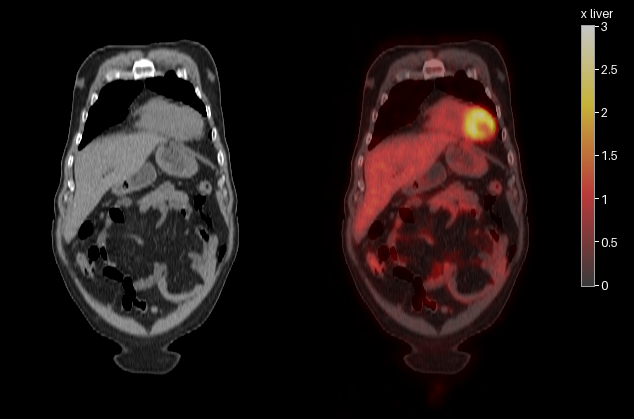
PET/CT with FDG, coronal view; left: CT; right: fused PET/CT.
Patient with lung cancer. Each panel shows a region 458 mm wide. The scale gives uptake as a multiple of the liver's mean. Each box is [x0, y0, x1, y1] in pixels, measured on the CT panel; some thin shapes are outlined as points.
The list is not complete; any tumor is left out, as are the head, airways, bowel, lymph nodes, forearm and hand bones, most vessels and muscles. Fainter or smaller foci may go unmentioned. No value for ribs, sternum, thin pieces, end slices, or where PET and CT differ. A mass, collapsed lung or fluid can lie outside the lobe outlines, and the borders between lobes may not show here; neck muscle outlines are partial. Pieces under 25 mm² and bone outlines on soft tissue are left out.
The plane lies in the front part of the trunk.
Anatomy and uptake:
Liver: outline 115,134 160,134 160,137 165,138 165,140 156,144 147,158 144,159 141,168 138,168 134,174 131,174 130,177 125,177 124,180 119,180 118,183 114,183 113,187 109,187 100,197 97,205 94,205 91,212 85,216 74,237 71,240 65,240 62,234 62,225 71,212 75,196 74,163 77,153 80,153 87,144 102,141 103,138 114,138; here 1.0 times the whole liver's mean
Right middle lobe: [78, 94, 135, 146]; mean uptake 0.2 times the liver's
Left upper lobe: outline 166,72 174,72 177,78 183,78 184,81 188,81 191,84 194,93 203,103 205,115 198,105 191,105 190,102 185,102 184,99 177,99 176,96 167,96 166,93 161,93 160,90 148,87 146,78 163,78; mean uptake 0.2 times the liver's
Right upper lobe: [100, 81, 141, 93]
Stomach: [155, 141, 197, 177] and [111, 163, 156, 196]; mean uptake 0.6 times the liver's
Myocardium: [177, 109, 203, 137]; peak uptake 2.6 times the liver's mean
Left ventricle: [186, 116, 198, 133]
Right ventricle: [137, 97, 186, 140]; mean uptake 0.9 times the liver's
Sternum: [133, 59, 154, 77]
Right rib: [82, 113, 84, 118]
Left ribs: [196, 88, 200, 96] and [206, 106, 209, 118] and [212, 128, 215, 140] and [218, 153, 223, 158]